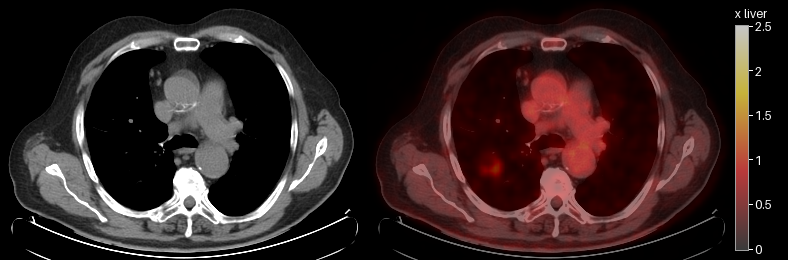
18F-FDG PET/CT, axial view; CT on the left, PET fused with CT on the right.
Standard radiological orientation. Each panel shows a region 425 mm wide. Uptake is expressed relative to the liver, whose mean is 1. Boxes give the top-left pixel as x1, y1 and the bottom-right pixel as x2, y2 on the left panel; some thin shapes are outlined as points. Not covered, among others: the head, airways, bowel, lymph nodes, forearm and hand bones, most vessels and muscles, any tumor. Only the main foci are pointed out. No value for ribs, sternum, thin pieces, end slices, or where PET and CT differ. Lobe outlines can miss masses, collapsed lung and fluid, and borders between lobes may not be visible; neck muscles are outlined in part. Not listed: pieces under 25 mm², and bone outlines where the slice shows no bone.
Thoracic level.
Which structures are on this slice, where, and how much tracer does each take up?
Left lower lobe x1=210 y1=160 x2=278 y2=215: mean uptake 0.3 times the liver's. The right lower lobe is at x1=88 y1=132 x2=174 y2=209, mean uptake 0.3 times the liver's. The left upper lobe is at x1=202 y1=42 x2=289 y2=177, mean uptake 0.2 times the liver's. Right upper lobe, x1=86 y1=50 x2=172 y2=163, mean uptake 0.2 times the liver's. Aorta, x1=194 y1=145 x2=228 y2=177 and x1=165 y1=77 x2=199 y2=105, mean uptake 0.8 times the liver's. The pulmonary artery is at outline 213,83 220,88 219,114 234,141 235,145 231,149 219,146 198,122 175,128 194,112 206,87, mean uptake 0.8 times the liver's. Left deep back muscles, x1=193 y1=217 x2=221 y2=234, mean uptake 0.3 times the liver's. Right deep back muscles, x1=152 y1=216 x2=185 y2=233, mean uptake 0.3 times the liver's. Left scapula at outline 322,139 325,139 326,142 325,150 315,159 302,180 289,190 290,185 300,179 307,171 314,159 316,146. Right scapula at outline 53,164 60,169 67,188 80,200 96,210 106,219 105,221 102,221 93,210 78,201 66,189 63,180 58,175 51,174 46,170 48,166. The sternum is at x1=174 y1=38 x2=199 y2=51. Vertebrae (parts of two levels) at x1=178 y1=169 x2=204 y2=196 and outline 181,194 187,194 182,201 187,211 195,206 194,196 198,196 200,202 218,221 214,223 198,212 180,212 159,221 157,218 175,205 and x1=185 y1=214 x2=192 y2=236. Right ribs: x1=108 y1=45 x2=132 y2=63 and x1=77 y1=112 x2=83 y2=144 and x1=84 y1=156 x2=97 y2=182 and outline 101,189 122,207 135,213 164,205 173,197 175,191 177,200 154,219 136,217 114,210 101,196. Left ribs at x1=241 y1=39 x2=249 y2=43 and x1=278 y1=66 x2=293 y2=95 and x1=290 y1=123 x2=296 y2=151 and outline 282,181 284,183 272,204 260,216 250,220 222,223 202,200 207,191 207,199 220,213 229,219 238,219 257,210.